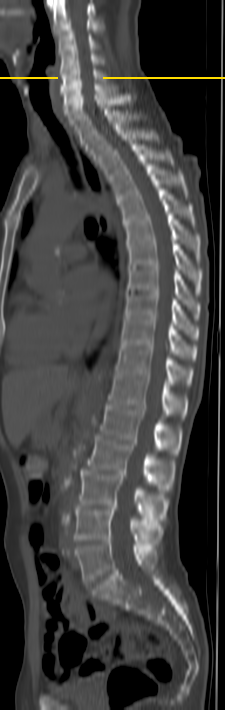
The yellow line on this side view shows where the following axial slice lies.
The line runs through the body of C5.
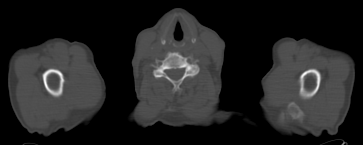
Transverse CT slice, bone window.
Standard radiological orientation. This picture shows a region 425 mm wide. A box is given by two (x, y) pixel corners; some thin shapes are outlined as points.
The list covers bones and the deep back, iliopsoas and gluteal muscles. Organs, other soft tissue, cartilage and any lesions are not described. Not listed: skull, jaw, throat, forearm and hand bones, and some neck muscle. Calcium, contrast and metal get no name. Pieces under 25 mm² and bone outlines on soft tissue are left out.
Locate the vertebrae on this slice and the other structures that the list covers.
C5 vertebra at (151, 53)-(198, 91). The left humerus is at (299, 68)-(321, 98). Right humerus: (43, 68)-(64, 97). Left scapula: (290, 103)-(302, 117).